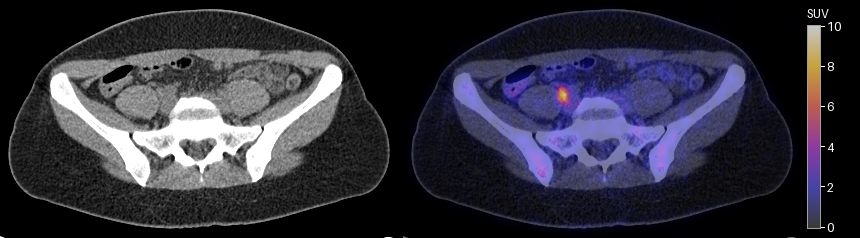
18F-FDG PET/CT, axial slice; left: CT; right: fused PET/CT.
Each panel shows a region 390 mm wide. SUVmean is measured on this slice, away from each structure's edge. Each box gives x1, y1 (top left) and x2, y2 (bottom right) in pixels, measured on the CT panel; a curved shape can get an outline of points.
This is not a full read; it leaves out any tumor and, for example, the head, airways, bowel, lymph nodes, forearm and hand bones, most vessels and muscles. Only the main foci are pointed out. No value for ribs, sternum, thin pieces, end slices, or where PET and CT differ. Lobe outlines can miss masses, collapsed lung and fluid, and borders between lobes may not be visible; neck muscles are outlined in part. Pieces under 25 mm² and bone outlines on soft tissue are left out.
Pelvis.
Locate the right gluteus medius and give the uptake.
Outline 53,104 67,108 109,142 121,156 121,163 108,160 65,132 54,115; SUVmean 0.8.
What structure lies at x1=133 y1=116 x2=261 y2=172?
Sacrum, SUVmean 1.8.
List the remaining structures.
Right gluteus maximus: x1=99 y1=162 x2=127 y2=178
Right iliac artery: x1=160 y1=85 x2=175 y2=95
Left deep back muscles: x1=207 y1=161 x2=244 y2=186; SUVmean 0.9
Right ilium: outline 59,72 65,73 79,103 97,121 127,132 133,146 146,156 149,175 144,186 128,171 117,148 107,138 53,97 51,79; SUVmean 2.1
Left ilium: outline 330,64 335,64 341,72 338,86 279,133 261,177 253,181 248,171 248,150 259,140 265,125 289,115 313,94; SUVmean 2.0
Left gluteus maximus: x1=271 y1=155 x2=303 y2=171
Right deep back muscles: x1=153 y1=162 x2=196 y2=189; SUVmean 0.8
Right iliac vein: x1=160 y1=95 x2=175 y2=112
Left iliac vein: x1=203 y1=92 x2=230 y2=112
Left psoas: x1=225 y1=81 x2=267 y2=112; SUVmean 1.1
Right iliopsoas: x1=79 y1=85 x2=156 y2=129; SUVmean 1.1
Left gluteus medius: x1=274 y1=92 x2=338 y2=157; SUVmean 0.8
Vertebra: x1=176 y1=98 x2=212 y2=111
Left iliacus: outline 314,79 318,79 316,86 301,103 278,117 259,120 265,110 301,92; SUVmean 1.0
There is increased uptake at x1=154 y1=86 x2=165 y2=103 (peak SUV 9.0 in this picture).